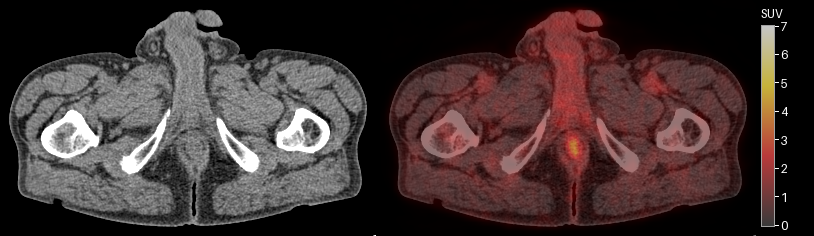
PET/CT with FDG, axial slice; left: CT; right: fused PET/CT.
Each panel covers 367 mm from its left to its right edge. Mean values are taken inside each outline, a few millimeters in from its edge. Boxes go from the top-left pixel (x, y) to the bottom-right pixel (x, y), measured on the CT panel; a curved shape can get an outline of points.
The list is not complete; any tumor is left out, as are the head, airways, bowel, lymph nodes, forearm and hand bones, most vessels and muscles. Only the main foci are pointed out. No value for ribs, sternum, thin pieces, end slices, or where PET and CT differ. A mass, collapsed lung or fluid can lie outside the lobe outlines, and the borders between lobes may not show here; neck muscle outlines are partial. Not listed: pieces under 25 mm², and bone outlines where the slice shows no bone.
Pelvis.
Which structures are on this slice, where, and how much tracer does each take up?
Left gluteus maximus (215, 160) to (344, 213): SUVmean about 0.7. Right gluteus maximus, (30, 162) to (170, 212), SUVmean about 0.7. The right iliopsoas is at (78, 103) to (89, 113). Left inferior pubic (ischiopubic) ramus and ischium outline (216, 117) (231, 136) (257, 156) (257, 167) (252, 172) (245, 170) (228, 152) (216, 126): SUVmean about 0.8. Right inferior pubic (ischiopubic) ramus and ischium, outline (168, 110) (154, 152) (135, 172) (122, 169) (122, 159) (155, 133), SUVmean about 1.0. Left femur, (277, 108) to (329, 153), SUVmean about 0.8. Right femur (41, 110) to (97, 158): SUVmean about 1.1.